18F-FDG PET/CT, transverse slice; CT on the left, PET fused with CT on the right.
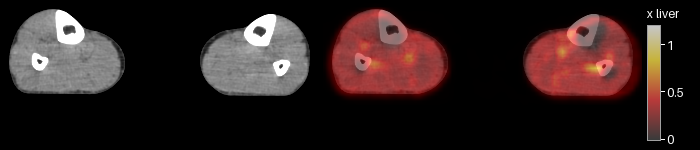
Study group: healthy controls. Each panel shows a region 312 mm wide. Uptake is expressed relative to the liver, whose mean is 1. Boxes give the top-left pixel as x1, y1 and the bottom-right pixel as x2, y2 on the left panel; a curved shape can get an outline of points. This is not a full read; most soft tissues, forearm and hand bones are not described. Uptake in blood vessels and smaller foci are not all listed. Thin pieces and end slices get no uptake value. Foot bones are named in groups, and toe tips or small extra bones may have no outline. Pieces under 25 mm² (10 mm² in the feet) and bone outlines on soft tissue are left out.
Lower legs.
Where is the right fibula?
At x1=32 y1=53 x2=47 y2=70.
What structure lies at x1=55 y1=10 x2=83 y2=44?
Right tibia, mean uptake 0.1 times the liver's.
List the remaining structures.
Left tibia: x1=244 y1=14 x2=275 y2=46; mean uptake 0.2 times the liver's
Left fibula: x1=273 y1=59 x2=289 y2=75